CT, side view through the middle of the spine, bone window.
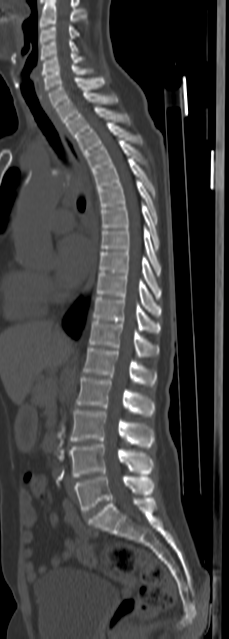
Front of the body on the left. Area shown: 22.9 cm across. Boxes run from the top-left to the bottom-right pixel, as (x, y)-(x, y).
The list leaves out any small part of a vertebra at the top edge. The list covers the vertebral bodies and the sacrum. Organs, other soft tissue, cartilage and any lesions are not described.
Vertebral bodies, top to bottom:
- C2: (39, 0)-(56, 26) (only partly shown)
- C3: (41, 30)-(55, 41)
- C4: (41, 45)-(55, 56)
- C5: (42, 60)-(57, 72)
- C6: (45, 74)-(59, 86)
- C7: (50, 89)-(64, 102)
- T1: (58, 103)-(74, 118)
- T2: (67, 117)-(86, 134)
- T3: (78, 132)-(98, 151)
- T4: (88, 149)-(109, 168)
- T5: (95, 167)-(116, 185)
- T6: (99, 186)-(124, 206)
- T7: (102, 207)-(127, 227)
- T8: (102, 231)-(129, 248)
- T9: (99, 252)-(129, 272)
- T10: (97, 275)-(126, 296)
- T11: (95, 300)-(124, 320)
- T12: (90, 323)-(121, 344)
- L1: (85, 348)-(116, 374)
- L2: (77, 378)-(109, 404)
- L3: (72, 411)-(105, 440)
- L4: (71, 444)-(104, 474)
- L5: (75, 477)-(109, 509)
- Sacrum and coccyx: (88, 498)-(196, 629)